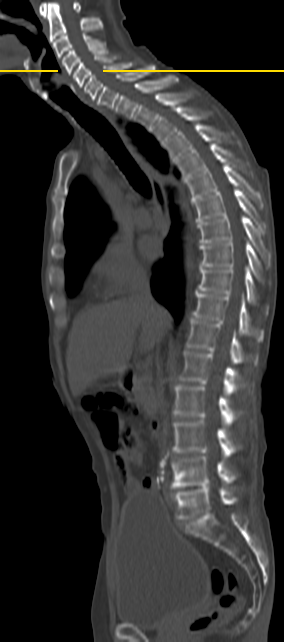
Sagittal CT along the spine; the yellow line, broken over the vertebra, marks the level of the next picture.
The slice is at C5.
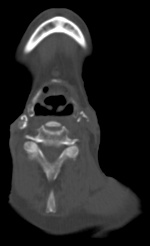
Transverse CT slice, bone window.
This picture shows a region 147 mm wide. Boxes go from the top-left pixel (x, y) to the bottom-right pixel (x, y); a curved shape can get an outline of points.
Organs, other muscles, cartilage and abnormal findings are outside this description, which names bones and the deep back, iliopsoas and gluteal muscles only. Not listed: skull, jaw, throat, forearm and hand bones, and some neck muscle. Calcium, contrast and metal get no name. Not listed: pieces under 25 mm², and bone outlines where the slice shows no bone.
The part of C4 is at (45, 120) to (59, 126). The C5 vertebra is at (25, 125) to (78, 144). Part of C6: outline (26, 142) (36, 143) (49, 163) (55, 162) (68, 147) (75, 145) (78, 153) (75, 159) (66, 158) (61, 163) (55, 179) (48, 179) (42, 165) (36, 159) (29, 158). The part of C7 is at (46, 191) to (55, 212). Left paraspinal muscles (part): (60, 176) to (81, 206). The right paraspinal muscles (part) are at (19, 173) to (39, 201).